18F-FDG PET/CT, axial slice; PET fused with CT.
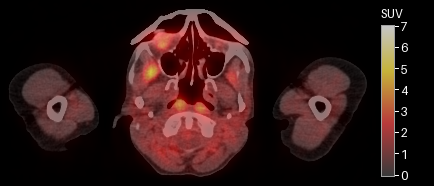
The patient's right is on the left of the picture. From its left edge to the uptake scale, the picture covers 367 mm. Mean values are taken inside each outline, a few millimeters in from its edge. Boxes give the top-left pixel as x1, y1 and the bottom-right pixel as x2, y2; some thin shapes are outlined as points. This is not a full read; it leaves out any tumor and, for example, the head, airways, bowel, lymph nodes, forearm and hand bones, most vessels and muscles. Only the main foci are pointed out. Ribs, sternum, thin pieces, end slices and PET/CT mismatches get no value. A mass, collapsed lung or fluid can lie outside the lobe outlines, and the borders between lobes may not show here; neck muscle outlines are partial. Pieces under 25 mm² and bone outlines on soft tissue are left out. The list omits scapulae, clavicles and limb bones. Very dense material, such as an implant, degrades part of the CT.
Level of the upper cervical spine.
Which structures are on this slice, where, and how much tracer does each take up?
Cervical vertebrae (parts of two levels): x1=168 y1=113 x2=181 y2=120 and x1=186 y1=113 x2=214 y2=136 and x1=186 y1=118 x2=191 y2=128 and x1=163 y1=127 x2=168 y2=136
A focus of increased uptake lies at the level of the upper neck, over 4 cm in front of the spine, right of the midline, at x1=145 y1=65 x2=157 y2=79; peak SUV 4.9 in this picture. There is a focus of increased uptake at the level of the upper neck, near the midline, in front of the spine (peak SUV 3.9 in this picture), at x1=175 y1=98 x2=185 y2=109.